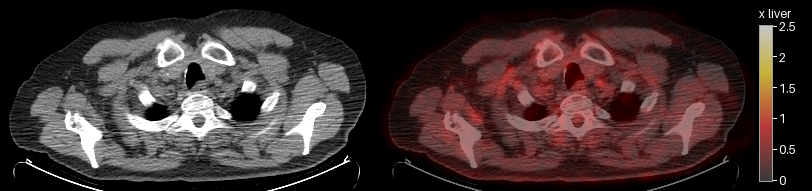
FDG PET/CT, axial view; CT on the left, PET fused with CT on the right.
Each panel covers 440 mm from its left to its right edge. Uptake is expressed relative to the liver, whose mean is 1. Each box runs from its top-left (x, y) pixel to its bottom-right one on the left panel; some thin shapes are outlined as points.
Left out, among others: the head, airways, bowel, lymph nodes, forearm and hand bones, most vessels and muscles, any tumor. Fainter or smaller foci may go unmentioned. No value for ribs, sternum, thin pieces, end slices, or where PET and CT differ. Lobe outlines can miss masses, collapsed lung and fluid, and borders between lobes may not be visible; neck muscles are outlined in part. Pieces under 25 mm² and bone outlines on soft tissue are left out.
Lower neck and top of the chest.
On this slice:
Upper lobe of the left lung: (231, 94) to (259, 120)
Upper lobe of the right lung: (149, 104) to (165, 120)
Left lobe of the thyroid: (193, 54) to (214, 79)
Right lobe of the thyroid: (171, 56) to (192, 77)
Left paraspinal muscles: (204, 129) to (230, 153); about 0.5 x liver
Right paraspinal muscles: (168, 131) to (193, 152); about 0.5 x liver
Left clavicle: (202, 43) to (235, 65); about 0.3 x liver
Right clavicle: (156, 40) to (183, 67); about 0.5 x liver
Left scapula: outline (321, 101) (325, 108) (313, 121) (309, 150) (304, 153) (303, 136) (295, 131) (289, 132) (311, 104); about 0.3 x liver
Right scapula: (64, 111) to (102, 166); about 0.4 x liver
Vertebrae (parts of two levels): (181, 93) to (212, 111) and (168, 110) to (227, 134); about 0.5 x liver
Right ribs: (140, 89) to (154, 105) and (129, 115) to (176, 131)
Left ribs: (242, 81) to (254, 92) and (261, 94) to (277, 111) and (218, 110) to (229, 117)